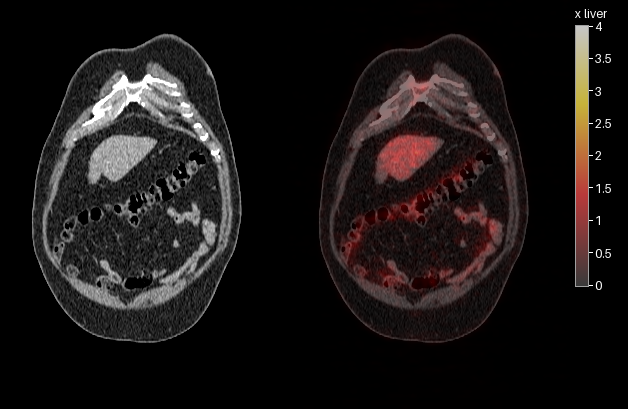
[18F]FDG PET/CT, coronal slice; CT on the left, PET fused with CT on the right.
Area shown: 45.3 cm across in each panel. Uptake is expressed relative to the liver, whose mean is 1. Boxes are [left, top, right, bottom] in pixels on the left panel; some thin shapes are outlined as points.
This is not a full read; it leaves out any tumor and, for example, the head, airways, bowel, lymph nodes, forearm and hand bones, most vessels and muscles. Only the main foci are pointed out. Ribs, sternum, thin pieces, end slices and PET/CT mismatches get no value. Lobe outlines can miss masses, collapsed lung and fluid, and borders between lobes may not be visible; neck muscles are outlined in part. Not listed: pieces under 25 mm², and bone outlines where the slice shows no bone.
The plane lies in the front part of the trunk.
The liver is at [87, 135, 155, 183], here 1.0 times the whole liver's mean. Sternum: [125, 79, 144, 104].